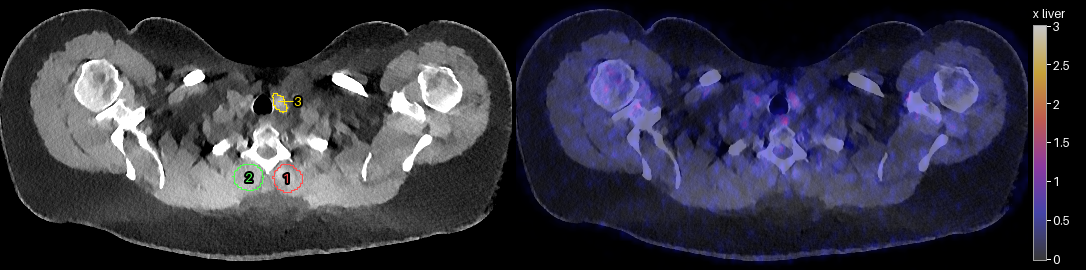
FDG PET/CT, axial view; left: CT; right: fused PET/CT.
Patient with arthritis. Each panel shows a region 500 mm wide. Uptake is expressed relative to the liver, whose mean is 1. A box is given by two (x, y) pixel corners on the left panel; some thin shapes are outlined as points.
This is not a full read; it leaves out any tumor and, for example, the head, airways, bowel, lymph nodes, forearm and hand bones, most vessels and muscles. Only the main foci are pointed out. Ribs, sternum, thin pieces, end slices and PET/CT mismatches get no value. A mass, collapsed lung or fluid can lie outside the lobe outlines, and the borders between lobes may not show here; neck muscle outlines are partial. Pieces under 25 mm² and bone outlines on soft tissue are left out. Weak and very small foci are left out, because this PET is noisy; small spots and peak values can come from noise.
The slice passes through the thoracic inlet.
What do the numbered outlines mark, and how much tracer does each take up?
1: left deep back muscles, mean uptake 0.3 times the liver's
2: right deep back muscles, mean uptake 0.3 times the liver's
3: left thyroid lobe
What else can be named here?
Right thyroid lobe: (242, 96)-(252, 105)
Left clavicle: (328, 72)-(363, 92)
Right clavicle: (184, 69)-(206, 85)
Left humerus: (419, 64)-(463, 112); mean uptake 0.4 times the liver's
Right humerus: (75, 60)-(122, 111); mean uptake 0.6 times the liver's
Left scapula: (390, 90)-(429, 123) and outline (424, 135) (430, 136) (429, 143) (415, 155) (409, 171) (404, 172) (405, 161) (413, 152) (421, 136) and (364, 158)-(370, 177); mean uptake 0.5 times the liver's
Right scapula: outline (118, 98) (129, 109) (143, 110) (142, 117) (135, 122) (135, 131) (139, 133) (139, 140) (160, 161) (162, 188) (159, 188) (158, 167) (152, 162) (152, 156) (143, 151) (136, 155) (138, 149) (128, 140) (125, 145) (135, 170) (134, 180) (127, 175) (126, 159) (112, 141) (115, 127) (111, 121) (95, 117) (95, 112); mean uptake 0.5 times the liver's
Vertebra: (244, 133)-(287, 175)
Right rib: (212, 139)-(230, 155)
Left rib: (309, 137)-(327, 150)